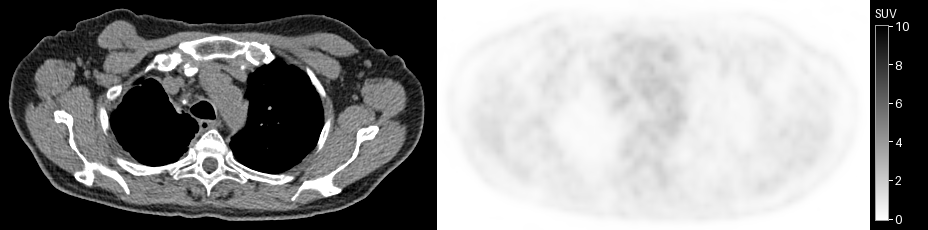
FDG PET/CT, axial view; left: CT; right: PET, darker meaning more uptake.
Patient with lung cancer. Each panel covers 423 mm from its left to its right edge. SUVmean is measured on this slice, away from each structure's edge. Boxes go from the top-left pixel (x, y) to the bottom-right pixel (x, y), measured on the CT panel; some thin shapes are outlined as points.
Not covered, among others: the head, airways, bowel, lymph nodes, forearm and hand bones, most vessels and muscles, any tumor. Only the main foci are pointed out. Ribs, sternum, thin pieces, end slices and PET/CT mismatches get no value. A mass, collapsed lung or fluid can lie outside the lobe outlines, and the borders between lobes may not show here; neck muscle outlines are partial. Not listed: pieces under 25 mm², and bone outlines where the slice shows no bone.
Chest.
Left lower lobe, (231, 147) to (299, 172), SUVmean 0.5. Left upper lobe (231, 61) to (323, 158): SUVmean 0.5. Right upper lobe, (111, 79) to (198, 165), SUVmean 0.3. The aorta is at (204, 73) to (246, 128), SUVmean 1.7. The left deep back muscles are at (214, 179) to (247, 198), SUVmean 1.1. Right deep back muscles (168, 178) to (204, 200): SUVmean 1.0. Right clavicle: (184, 62) to (196, 75). Left scapula outline (373, 124) (377, 126) (375, 135) (364, 140) (354, 159) (334, 176) (333, 184) (340, 189) (338, 192) (324, 195) (316, 189) (306, 188) (293, 199) (305, 181) (343, 165) (355, 149) (358, 131): SUVmean 1.1. The right scapula is at outline (61, 110) (72, 117) (77, 150) (89, 162) (116, 171) (125, 182) (127, 192) (116, 180) (100, 172) (94, 174) (90, 184) (76, 178) (75, 174) (83, 169) (84, 163) (70, 145) (67, 126) (55, 120) (55, 112), SUVmean 1.1. Sternum: (183, 36) to (248, 60). Vertebrae (parts of two levels) (196, 130) to (227, 154) and outline (199, 153) (221, 156) (224, 165) (238, 172) (246, 181) (240, 183) (229, 177) (220, 178) (208, 192) (204, 182) (193, 175) (174, 178) (179, 170) (195, 164): SUVmean 1.5. Right ribs at (145, 56) to (167, 71) and (107, 87) to (119, 100) and (100, 110) to (107, 134) and outline (191, 149) (194, 152) (192, 161) (173, 172) (133, 174) (117, 160) (136, 166) (163, 167) (183, 160). Left ribs at (308, 70) to (324, 95) and (317, 121) to (329, 151) and outline (228, 152) (235, 162) (250, 170) (292, 178) (282, 183) (271, 183) (247, 177) (227, 163) (225, 157).